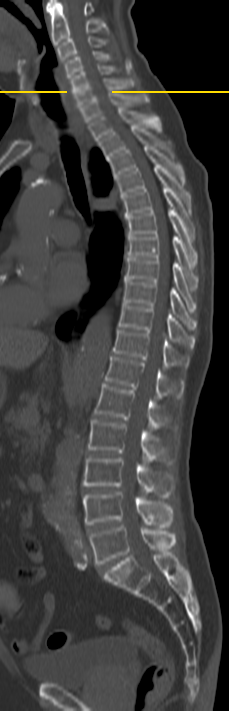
Sagittal CT along the spine; the yellow line, broken over the vertebra, marks the level of the next picture.
The line crosses the C6 vertebral body.
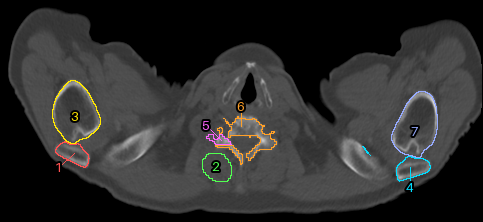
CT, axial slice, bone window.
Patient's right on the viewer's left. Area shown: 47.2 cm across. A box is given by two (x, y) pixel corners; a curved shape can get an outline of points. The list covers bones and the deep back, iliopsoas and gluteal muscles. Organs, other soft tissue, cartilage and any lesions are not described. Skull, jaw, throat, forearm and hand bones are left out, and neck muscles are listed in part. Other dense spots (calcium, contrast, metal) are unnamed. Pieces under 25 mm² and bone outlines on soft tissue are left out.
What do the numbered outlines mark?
1: right scapula
2: right deep back muscles (part)
3: right humerus
4: left scapula
5: C7 vertebra
6: C6 vertebra
7: left humerus
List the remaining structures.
Part of C5: (240, 116)-(251, 118)
Left clavicle: (337, 137)-(382, 177)
Right clavicle: (106, 123)-(164, 164)
Left deep back muscles (part): (251, 156)-(281, 186)